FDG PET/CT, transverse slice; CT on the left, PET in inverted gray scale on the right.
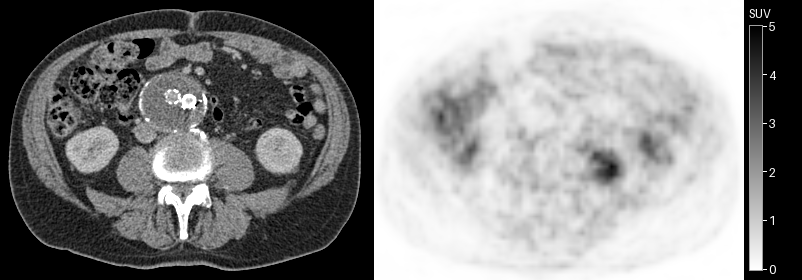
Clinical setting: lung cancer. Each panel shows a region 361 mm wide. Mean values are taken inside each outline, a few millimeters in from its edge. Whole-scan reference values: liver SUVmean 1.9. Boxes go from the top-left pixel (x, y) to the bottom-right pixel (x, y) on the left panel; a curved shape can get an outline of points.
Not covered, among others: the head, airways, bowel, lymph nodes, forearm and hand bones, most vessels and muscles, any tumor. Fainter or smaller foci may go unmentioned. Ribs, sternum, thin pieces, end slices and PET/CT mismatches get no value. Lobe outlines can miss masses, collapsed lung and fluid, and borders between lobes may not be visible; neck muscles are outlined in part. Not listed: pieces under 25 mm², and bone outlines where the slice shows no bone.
Abdominal level.
| Structure | Location | Uptake |
|---|---|---|
| left kidney | (255, 128) to (302, 173) | mean SUV 2.1, similar to the liver |
| right kidney | (66, 126) to (117, 173) | mean SUV 1.9, similar to the liver |
| aorta | (141, 78) to (203, 131) | mean SUV 0.7, well below the liver |
| IVC | (134, 123) to (156, 142) | mean SUV 1.4, below the liver |
| left paraspinal muscles | (192, 197) to (248, 247) | mean SUV 0.9 |
| right paraspinal muscles | (118, 204) to (176, 247) | mean SUV 0.8 |
| left psoas muscle | (214, 141) to (251, 188) | mean SUV 2.6 outside the focus |
| right psoas muscle | (117, 148) to (151, 190) | mean SUV 1.0 |
| vertebrae (parts of two levels) | (191, 129) to (205, 139) and (154, 155) to (183, 180) and (183, 164) to (210, 179) and (194, 183) to (211, 207) and (158, 184) to (171, 203) and outline (169, 192) (176, 195) (181, 204) (194, 192) (200, 197) (200, 203) (194, 203) (188, 212) (187, 237) (183, 239) (180, 237) (177, 209) (173, 203) (166, 202) | mean SUV 0.8 |
Focal uptake in the left psoas muscle, at (232, 163) to (241, 175): SUV up to 4.8 here.